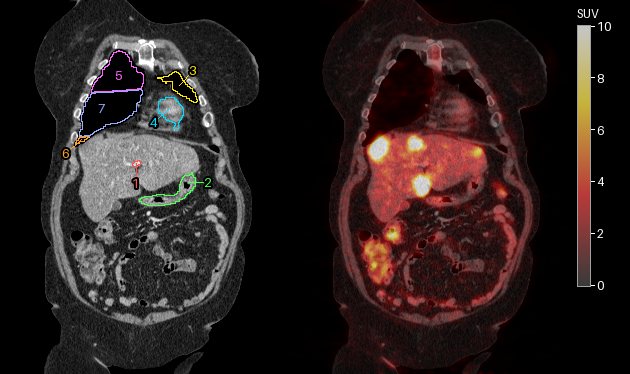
PET/CT with FDG, coronal reformat; left: CT; right: fused PET/CT.
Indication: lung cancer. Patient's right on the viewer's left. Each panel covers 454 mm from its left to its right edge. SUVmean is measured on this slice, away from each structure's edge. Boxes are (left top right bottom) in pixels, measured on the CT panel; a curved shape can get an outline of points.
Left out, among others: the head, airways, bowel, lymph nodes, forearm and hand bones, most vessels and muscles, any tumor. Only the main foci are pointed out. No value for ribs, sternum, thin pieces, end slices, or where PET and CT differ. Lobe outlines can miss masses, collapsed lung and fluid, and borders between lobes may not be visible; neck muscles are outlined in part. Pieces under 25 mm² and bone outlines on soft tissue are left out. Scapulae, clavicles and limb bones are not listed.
The plane lies in the front part of the trunk.
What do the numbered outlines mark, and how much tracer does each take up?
1: portal or splenic vein
2: stomach with its contents, mean SUV 2.4; within 1 cm of its outline or inside it: SUV up to 9.0 here
3: upper lobe of the left lung
4: right ventricle, mean SUV 1.8
5: upper lobe of the right lung, mean SUV 0.5
6: lower lobe of the right lung
7: middle lobe of the right lung, mean SUV 0.5
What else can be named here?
Gallbladder: (112 200 120 210)
Liver: (79 133 198 221); mean SUV 2.9 away from the focus
Sternum: (137 39 153 67)
Right ribs: (99 59 107 68) and (87 76 96 83) and (80 94 87 101) and (73 109 80 117) and (71 132 77 139)
Left ribs: (186 79 193 86) and (198 96 204 105) and (203 112 211 126)
Focal uptake in the chest, right of the midline, next to the liver and the middle lobe of the right lung, at (79 134 105 163): peak above the display maximum of SUV 10. Focal uptake at the edge of the liver, at (94 167 100 175): SUV up to 4.6 here.
There is increased uptake outside the named organs at (76 241 100 282), (97 226 111 241) and (212 187 216 193) (highest among them: SUV up to 9.2 here). Uptake is also increased at (119 171 146 196), (112 134 137 158) and (176 146 193 158) (highest among them: peak above the display maximum of SUV 10).